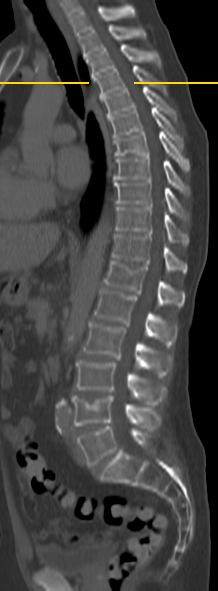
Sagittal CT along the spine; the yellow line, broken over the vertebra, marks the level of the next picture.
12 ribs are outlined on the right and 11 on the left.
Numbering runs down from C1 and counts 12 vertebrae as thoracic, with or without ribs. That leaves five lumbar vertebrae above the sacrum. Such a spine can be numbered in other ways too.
The slice is at T4.
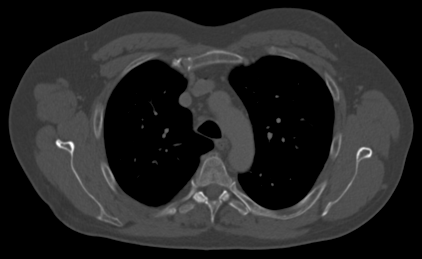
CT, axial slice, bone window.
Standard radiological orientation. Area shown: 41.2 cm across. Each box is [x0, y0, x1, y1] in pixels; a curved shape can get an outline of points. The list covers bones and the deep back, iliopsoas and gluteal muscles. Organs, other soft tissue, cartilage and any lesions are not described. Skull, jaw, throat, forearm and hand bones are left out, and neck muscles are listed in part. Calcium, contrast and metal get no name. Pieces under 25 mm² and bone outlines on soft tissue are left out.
| Structure | Location |
|---|---|
| T4 | [197, 154, 231, 185] and [194, 196, 221, 221] |
| part of T5 | [229, 200, 247, 215] and [180, 203, 193, 212] and [195, 191, 207, 201] and [218, 191, 228, 199] |
| left rib 2 | [269, 46, 299, 59] |
| left rib 3 | [325, 74, 339, 101] |
| left rib 4 | [331, 134, 341, 159] |
| left rib 5 | outline 232,181 239,192 257,205 283,216 291,214 292,206 301,202 312,189 323,182 325,185 307,210 282,219 250,211 230,190 |
| right rib 2 | [121, 54, 153, 76] |
| right rib 3 | [94, 106, 102, 138] |
| right rib 4 | [101, 163, 116, 191] |
| right rib 5 | [158, 181, 196, 214] |
| sternum | [186, 50, 241, 69] |
| left scapula | outline 363,146 371,150 371,155 358,163 356,174 347,190 322,216 328,202 335,200 341,194 354,175 356,152 |
| right scapula | outline 57,139 73,142 72,163 82,184 104,211 117,218 119,223 98,217 98,205 81,186 71,168 69,153 56,145 |
| left paraspinal muscles | [218, 206, 250, 227] |
| right paraspinal muscles | [177, 205, 208, 227] |